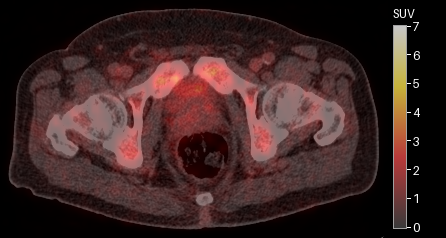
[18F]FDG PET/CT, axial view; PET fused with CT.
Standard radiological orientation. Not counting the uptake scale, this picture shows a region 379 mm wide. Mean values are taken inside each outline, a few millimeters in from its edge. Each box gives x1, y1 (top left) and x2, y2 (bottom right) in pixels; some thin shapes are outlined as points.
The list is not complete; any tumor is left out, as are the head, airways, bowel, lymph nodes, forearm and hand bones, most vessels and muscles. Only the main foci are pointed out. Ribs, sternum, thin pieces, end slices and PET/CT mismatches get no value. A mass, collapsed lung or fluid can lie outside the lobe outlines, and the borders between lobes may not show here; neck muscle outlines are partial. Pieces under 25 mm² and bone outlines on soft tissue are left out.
Pelvic level.
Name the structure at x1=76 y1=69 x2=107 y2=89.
Right iliopsoas muscle, mean SUV 0.5.
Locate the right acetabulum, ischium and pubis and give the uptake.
Outline 175,60 186,64 188,74 168,94 152,97 144,104 141,110 141,162 135,168 127,168 104,146 108,138 135,123 132,104 119,95 148,80 159,64; mean SUV 1.9.
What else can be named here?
Right gluteus maximus: outline 39,152 56,160 81,161 124,180 163,189 177,198 180,210 174,214 136,210 97,194 53,182 36,163; mean SUV 0.5
Left femur: x1=262 y1=82 x2=344 y2=144; mean SUV 0.7
Right femur: x1=47 y1=92 x2=127 y2=155; mean SUV 0.7
Left iliopsoas muscle: x1=275 y1=57 x2=311 y2=85; mean SUV 0.6
Bladder: x1=166 y1=77 x2=217 y2=111; SUV up to 3.0 here
Coccyx or lowest sacrum: x1=196 y1=192 x2=212 y2=205
Right femoral vein: x1=119 y1=66 x2=132 y2=77
Left femoral vein: x1=249 y1=58 x2=261 y2=71
Left acetabulum, ischium and pubis: outline 201,57 221,58 233,74 261,87 255,97 255,116 266,118 288,132 269,159 256,160 252,156 249,121 238,90 221,93 195,76 193,69; mean SUV 1.8
Right gluteus medius: x1=38 y1=110 x2=44 y2=123
Right femoral artery: x1=108 y1=63 x2=118 y2=74
Left gluteus maximus: x1=224 y1=138 x2=354 y2=208; mean SUV 0.5
Left femoral artery: x1=262 y1=52 x2=274 y2=63